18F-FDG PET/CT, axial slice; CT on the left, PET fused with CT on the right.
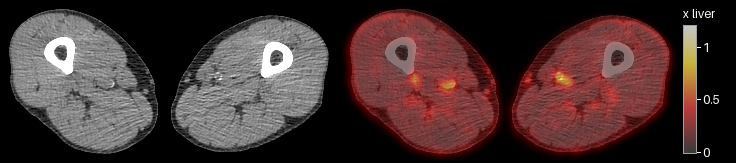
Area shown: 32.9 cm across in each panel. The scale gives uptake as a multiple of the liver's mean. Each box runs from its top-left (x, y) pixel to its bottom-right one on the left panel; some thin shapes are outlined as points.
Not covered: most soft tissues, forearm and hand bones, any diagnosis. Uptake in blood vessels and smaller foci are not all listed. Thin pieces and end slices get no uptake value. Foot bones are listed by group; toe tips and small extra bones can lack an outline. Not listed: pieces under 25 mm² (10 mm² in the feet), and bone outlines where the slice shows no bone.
Thighs.
[{"structure": "left femur", "location": "(261, 41) to (292, 77)", "uptake": "about 0.1 x liver"}, {"structure": "right femur", "location": "(44, 36) to (75, 74)", "uptake": "about 0.1 x liver"}]